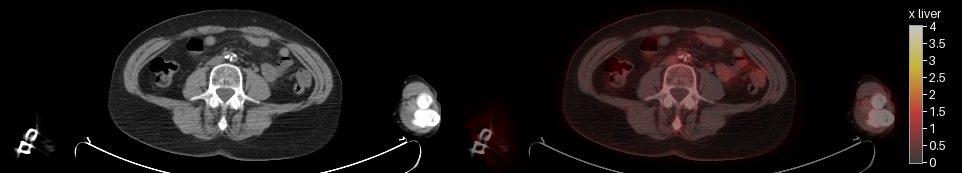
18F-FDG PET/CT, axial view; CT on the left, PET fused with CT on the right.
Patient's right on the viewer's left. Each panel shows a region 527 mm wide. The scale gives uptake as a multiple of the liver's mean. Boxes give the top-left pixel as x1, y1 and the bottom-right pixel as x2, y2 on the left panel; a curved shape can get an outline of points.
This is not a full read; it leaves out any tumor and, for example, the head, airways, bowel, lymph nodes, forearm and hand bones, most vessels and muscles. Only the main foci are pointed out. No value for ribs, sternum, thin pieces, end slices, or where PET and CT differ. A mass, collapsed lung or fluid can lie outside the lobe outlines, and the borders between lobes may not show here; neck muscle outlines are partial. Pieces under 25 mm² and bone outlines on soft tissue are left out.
Abdomen.
The left common iliac artery is at x1=231 y1=55 x2=236 y2=61. Right common iliac artery: x1=222 y1=51 x2=230 y2=58. IVC at x1=213 y1=60 x2=219 y2=63. Left paraspinal muscles, x1=229 y1=107 x2=269 y2=138, about 0.2 x liver. The right paraspinal muscles are at x1=174 y1=104 x2=217 y2=138, about 0.3 x liver. Left psoas muscle, x1=246 y1=70 x2=268 y2=98, about 0.2 x liver. The right psoas muscle is at x1=184 y1=68 x2=205 y2=96, about 0.3 x liver. The left humerus is at x1=417 y1=102 x2=430 y2=110 and x1=413 y1=119 x2=417 y2=124. Vertebrae (parts of two levels) outline 223,64 238,68 243,93 257,102 245,99 241,108 235,100 224,106 214,99 208,106 203,98 191,99 207,91 212,70 and x1=212 y1=101 x2=217 y2=106 and x1=230 y1=102 x2=236 y2=107 and x1=219 y1=117 x2=226 y2=128: about 0.5 x liver.